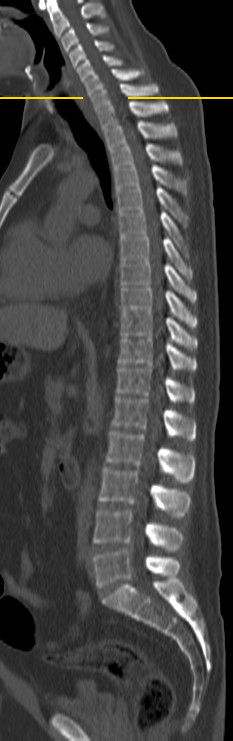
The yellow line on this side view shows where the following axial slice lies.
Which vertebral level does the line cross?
Level: C7.
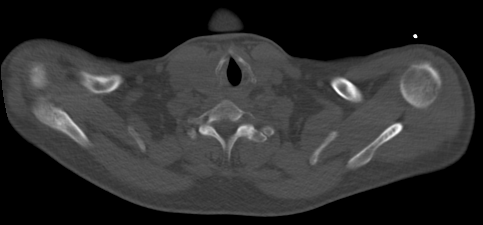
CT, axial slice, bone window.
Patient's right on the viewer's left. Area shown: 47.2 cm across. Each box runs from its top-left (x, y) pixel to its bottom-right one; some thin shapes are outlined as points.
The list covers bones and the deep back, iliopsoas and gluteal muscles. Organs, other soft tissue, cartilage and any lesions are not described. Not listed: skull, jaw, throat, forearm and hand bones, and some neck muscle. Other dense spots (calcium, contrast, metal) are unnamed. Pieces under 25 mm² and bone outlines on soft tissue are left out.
[{"structure": "C7 vertebra", "location": "outline (223, 100) (233, 102) (243, 111) (242, 115) (237, 119) (210, 122) (209, 116) (204, 115) (202, 122) (211, 126) (226, 143) (237, 130) (247, 134) (234, 140) (228, 158) (223, 145) (214, 136) (201, 133) (199, 124) (188, 121) (202, 116)"}, {"structure": "part of T1", "location": "(238, 125) to (265, 141) and (188, 128) to (194, 136)"}, {"structure": "left 1st rib", "location": "(262, 127) to (273, 134)"}, {"structure": "left clavicle", "location": "(330, 77) to (365, 102)"}, {"structure": "right clavicle", "location": "(71, 72) to (122, 92)"}, {"structure": "left humerus", "location": "(399, 61) to (441, 109)"}, {"structure": "right humerus", "location": "(29, 61) to (51, 89)"}, {"structure": "left scapula", "location": "outline (395, 122) (403, 124) (398, 134) (380, 145) (365, 163) (356, 167) (347, 165) and (313, 135) to (335, 162)"}, {"structure": "right scapula", "location": "outline (52, 70) (58, 73) (54, 89) (57, 103) (86, 136) (90, 146) (82, 145) (44, 122) (35, 111) (32, 90) (46, 88)"}, {"structure": "left deep back muscles (part)", "location": "(235, 140) to (268, 172)"}, {"structure": "right deep back muscles (part)", "location": "(188, 137) to (219, 169)"}]